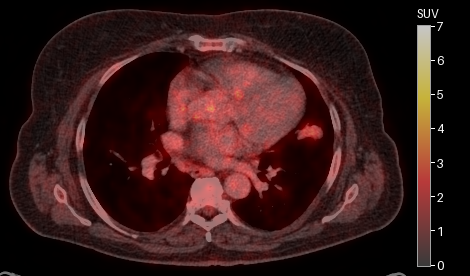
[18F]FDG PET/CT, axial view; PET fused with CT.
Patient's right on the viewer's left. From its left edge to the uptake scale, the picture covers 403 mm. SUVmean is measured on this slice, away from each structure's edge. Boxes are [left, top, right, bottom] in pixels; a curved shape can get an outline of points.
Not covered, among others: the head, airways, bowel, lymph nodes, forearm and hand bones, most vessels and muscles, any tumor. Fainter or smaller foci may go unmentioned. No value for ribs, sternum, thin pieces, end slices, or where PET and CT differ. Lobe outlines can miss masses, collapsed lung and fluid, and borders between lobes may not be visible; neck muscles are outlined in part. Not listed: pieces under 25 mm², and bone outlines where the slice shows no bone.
Chest.
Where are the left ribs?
At [280, 59, 318, 84] and [331, 107, 339, 132] and [326, 150, 339, 190] and [224, 202, 245, 227].
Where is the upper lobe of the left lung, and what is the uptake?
Outline 295,71 315,85 327,108 332,122 332,149 308,150 262,166 263,154 274,153 293,136 297,141 310,143 324,136 320,122 304,120 308,97; mean SUV 0.7.
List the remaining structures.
Right ribs: [100, 56, 136, 84] and [75, 121, 84, 150] and outline 82,179 87,182 94,198 101,205 111,223 123,232 136,237 115,229 97,214 86,197 and [179, 204, 192, 225]
Left paraspinal muscles: [214, 225, 247, 244]; mean SUV 0.7
Right ventricle: [194, 59, 276, 97]; mean SUV 1.3
Left atrium: [194, 127, 241, 161]; mean SUV 1.7
Lower lobe of the right lung: [83, 121, 193, 231]; mean SUV 0.6
Lower lobe of the left lung: [232, 150, 332, 229]; mean SUV 0.7
Aorta: [191, 90, 227, 120] and [225, 173, 250, 198]; mean SUV 2.0
Sternum: [195, 37, 224, 50]
Vertebrae (parts of three levels): [190, 180, 223, 209] and [215, 215, 223, 219] and [192, 218, 225, 229] and [206, 232, 211, 240]
Left scapula: [323, 184, 357, 221]
Right atrium: [168, 78, 195, 120]; mean SUV 1.9
Middle lobe of the right lung: [89, 53, 187, 154]; mean SUV 0.5
Right paraspinal muscles: [171, 225, 204, 246]; mean SUV 0.9
Left ventricle: [252, 88, 290, 129] and [232, 107, 236, 117]; mean SUV 1.4
Heart muscle: [234, 78, 304, 146]; mean SUV 1.3
Right scapula: [54, 185, 89, 224]